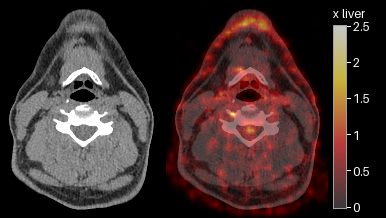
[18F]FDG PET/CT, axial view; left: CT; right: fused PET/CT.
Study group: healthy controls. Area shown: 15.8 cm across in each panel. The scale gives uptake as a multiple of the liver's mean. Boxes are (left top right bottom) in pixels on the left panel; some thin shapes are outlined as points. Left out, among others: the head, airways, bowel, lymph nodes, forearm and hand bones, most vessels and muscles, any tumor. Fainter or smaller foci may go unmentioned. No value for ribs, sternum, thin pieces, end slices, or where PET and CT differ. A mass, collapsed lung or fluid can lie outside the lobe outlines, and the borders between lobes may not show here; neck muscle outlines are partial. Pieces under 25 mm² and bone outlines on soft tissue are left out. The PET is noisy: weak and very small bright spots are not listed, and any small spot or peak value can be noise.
Middle of the neck.
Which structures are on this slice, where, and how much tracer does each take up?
Cervical vertebrae (parts of two levels): (76 105 89 110) and outline 70,111 74,111 78,120 89,120 97,111 100,114 99,122 111,122 111,132 99,133 82,146 68,132 56,129 56,120 68,123 69,130 82,142 98,130 98,125 86,122 73,124 69,121